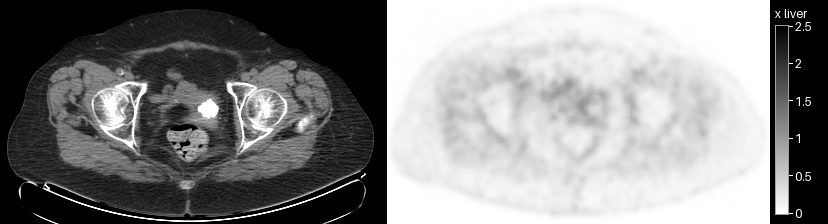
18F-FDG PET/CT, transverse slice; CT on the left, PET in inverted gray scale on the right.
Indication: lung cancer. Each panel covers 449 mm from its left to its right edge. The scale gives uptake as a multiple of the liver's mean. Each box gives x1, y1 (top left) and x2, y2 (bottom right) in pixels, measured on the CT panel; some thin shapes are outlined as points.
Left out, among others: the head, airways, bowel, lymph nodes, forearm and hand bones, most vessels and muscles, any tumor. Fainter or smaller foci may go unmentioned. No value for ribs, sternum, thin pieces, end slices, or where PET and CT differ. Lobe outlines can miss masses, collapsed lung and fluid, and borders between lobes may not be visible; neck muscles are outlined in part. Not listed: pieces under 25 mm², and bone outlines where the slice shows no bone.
The slice passes through the pelvis.
Left femoral artery at x1=250 y1=69 x2=257 y2=75. Right external iliac or femoral artery at x1=116 y1=68 x2=123 y2=75. The left femoral vein is at x1=240 y1=72 x2=249 y2=81. Right external iliac or femoral vein: x1=124 y1=72 x2=133 y2=80. The left gluteus maximus is at x1=214 y1=132 x2=313 y2=181, about 0.3 x liver. Right gluteus maximus x1=57 y1=125 x2=161 y2=182: about 0.4 x liver. The right gluteus medius is at x1=47 y1=83 x2=74 y2=124, about 0.5 x liver. The right gluteus minimus is at outline 75,86 79,87 80,105 91,122 88,122 78,114 72,105 71,92. Left iliopsoas muscle x1=253 y1=65 x2=287 y2=86: about 0.4 x liver. Right iliopsoas muscle x1=85 y1=64 x2=119 y2=83: about 0.5 x liver. Left pelvic bone around the acetabulum, outline 233,82 247,83 256,88 244,104 243,110 253,120 271,128 266,136 242,151 239,148 242,132 238,111 227,85, about 0.4 x liver. The right pelvic bone around the acetabulum is at x1=101 y1=82 x2=146 y2=148, about 0.4 x liver. The left femur is at x1=246 y1=88 x2=287 y2=129 and x1=299 y1=117 x2=309 y2=128, about 0.2 x liver. Right femur, x1=91 y1=87 x2=128 y2=125, about 0.2 x liver.